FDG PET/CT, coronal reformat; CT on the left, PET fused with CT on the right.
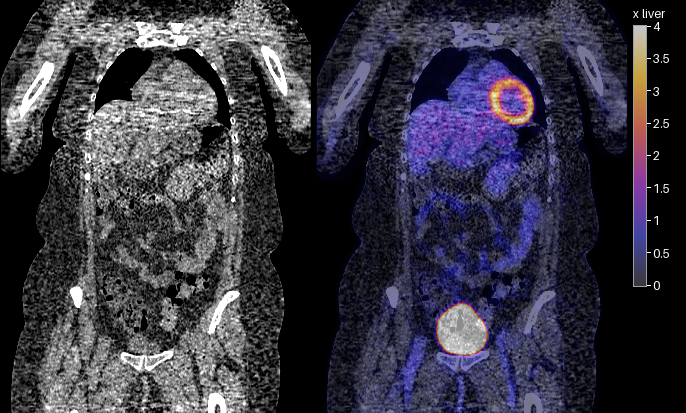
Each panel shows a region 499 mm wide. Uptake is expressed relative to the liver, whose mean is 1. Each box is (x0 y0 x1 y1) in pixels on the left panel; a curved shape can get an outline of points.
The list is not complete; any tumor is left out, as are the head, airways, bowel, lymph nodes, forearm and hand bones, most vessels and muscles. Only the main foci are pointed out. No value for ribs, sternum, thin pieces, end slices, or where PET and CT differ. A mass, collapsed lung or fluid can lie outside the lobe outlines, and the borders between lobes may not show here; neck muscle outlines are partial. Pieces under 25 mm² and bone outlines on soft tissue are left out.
The plane lies in the front part of the trunk.
The urinary bladder is at (127 335 159 353), peak above 4 times the liver's mean, the top of the scale. Gallbladder, (97 167 114 186), mean uptake 0.4 times the liver's. Liver, (91 101 190 182), mean uptake on this slice 1.0 times the whole liver's mean. Right middle lobe, (94 73 141 112), mean uptake 0.2 times the liver's. Left upper lobe, outline 183,50 193,51 201,57 221,82 224,96 228,101 229,128 216,118 219,109 218,100 210,83 200,77 191,66 180,61 175,56 175,53, mean uptake 0.2 times the liver's. Right upper lobe, (105 50 151 75), mean uptake 0.2 times the liver's. Pancreas, (156 151 178 166), mean uptake 0.5 times the liver's. Stomach, (173 127 201 154) and (121 161 157 179), mean uptake 0.6 times the liver's. Myocardium (173 78 217 121): mean uptake 3.3 times the liver's. The right atrium is at (132 69 154 103), mean uptake 0.8 times the liver's. Left ventricle, (183 83 211 116), mean uptake 1.3 times the liver's. Right ventricle (149 63 192 115): mean uptake 0.9 times the liver's. Left external iliac or femoral artery: (185 328 189 336). Right external iliac or femoral artery: (94 335 103 359). The left external iliac or femoral vein is at (180 334 187 352). The right femoral vein is at (98 340 109 359), mean uptake 0.7 times the liver's. Left gluteus medius, (227 313 242 340), mean uptake 0.3 times the liver's. Left gluteus minimus, (218 306 232 342), mean uptake 0.3 times the liver's. Left iliopsoas, (190 299 219 387), mean uptake 0.3 times the liver's. Right iliopsoas, (80 308 95 359), mean uptake 0.2 times the liver's. The left ilium is at outline 230,290 238,293 235,298 226,303 221,310 218,323 208,333 208,328 219,307 219,303, mean uptake 0.3 times the liver's. The left pubic bone is at (144 350 171 370), mean uptake 0.6 times the liver's. Right pubic bone, (121 351 142 370), mean uptake 0.6 times the liver's. Right ilium (70 286 81 307): mean uptake 0.3 times the liver's. Left clavicle: (171 23 182 33). Right clavicle at (136 22 150 34). The left femur is at (208 392 225 412), mean uptake 0.2 times the liver's. Right femur at (69 410 78 412). Left humerus, (261 45 287 94), mean uptake 0.3 times the liver's. The right humerus is at outline 45,62 52,63 53,68 50,77 36,99 20,116 19,110 23,97, mean uptake 0.3 times the liver's. Sternum: (142 29 176 46). Right ribs at (117 48 123 55) and (107 62 111 68) and (96 75 101 81) and (91 94 95 100) and (88 113 93 121) and (86 130 90 140) and (85 154 90 162) and (85 173 89 179). The left ribs are at (182 37 187 43) and (195 50 201 55) and (211 64 215 69) and (220 78 225 84) and (228 97 231 103) and (230 117 234 122) and (232 135 236 141) and (233 155 237 163) and (232 176 236 182) and (232 198 234 201).
Increased uptake in or close to the urinary bladder lies at (120 303 170 355); peak above 4 times the liver's mean, the top of the scale. The bladder's uptake reaches beyond its CT outline.